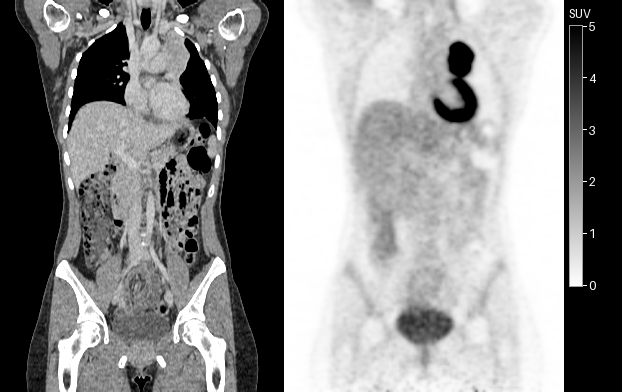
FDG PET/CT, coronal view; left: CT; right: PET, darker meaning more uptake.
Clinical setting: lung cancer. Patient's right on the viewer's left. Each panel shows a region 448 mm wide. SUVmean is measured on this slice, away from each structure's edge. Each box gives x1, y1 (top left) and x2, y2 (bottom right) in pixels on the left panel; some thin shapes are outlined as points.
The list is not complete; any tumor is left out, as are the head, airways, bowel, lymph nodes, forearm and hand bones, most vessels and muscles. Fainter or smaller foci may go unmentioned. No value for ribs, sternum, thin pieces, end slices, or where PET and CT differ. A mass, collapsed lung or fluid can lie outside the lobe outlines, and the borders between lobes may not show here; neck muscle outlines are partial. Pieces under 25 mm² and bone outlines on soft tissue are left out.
The plane lies in the middle of the trunk.
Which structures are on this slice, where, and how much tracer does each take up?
| Structure | Location | Uptake |
|---|---|---|
| urinary bladder | x1=113 y1=313 x2=168 y2=340 | peak SUV 4.2 in this picture |
| liver | x1=67 y1=101 x2=177 y2=188 | SUVmean 1.9 |
| left lower lobe | x1=193 y1=92 x2=216 y2=128 | SUVmean 0.4, well below the liver |
| right lower lobe | outline 78,88 110,94 116,98 123,99 124,104 113,100 90,100 85,102 75,111 68,127 73,92 | SUVmean 0.6, well below the liver |
| right middle lobe | x1=74 y1=69 x2=128 y2=98 | SUVmean 0.5, well below the liver |
| left upper lobe | outline 184,39 188,39 194,45 198,57 204,64 216,98 208,91 196,104 196,99 190,86 182,80 188,76 192,68 193,59 192,51 184,44 | SUVmean 0.4, well below the liver |
| right upper lobe | x1=77 y1=23 x2=128 y2=72 | SUVmean 0.4, well below the liver |
| pancreas | x1=120 y1=167 x2=139 y2=187 and x1=151 y1=148 x2=174 y2=166 | SUVmean 1.7, similar to the liver |
| spleen | x1=207 y1=137 x2=214 y2=157 | SUVmean 1.3, below the liver |
| stomach | x1=168 y1=122 x2=195 y2=147 | SUVmean 1.6, below the liver |
| left thyroid lobe | x1=152 y1=0 x2=156 y2=12 | - |
| right thyroid lobe | x1=137 y1=0 x2=139 y2=5 | - |
| myocardium | outline 170,81 179,84 189,105 188,112 183,117 172,121 160,119 151,110 151,103 153,103 159,113 171,116 182,112 184,108 182,99 178,92 171,85 168,85 167,83 | above SUV 5, the top of the scale |
| left atrium | x1=149 y1=81 x2=165 y2=100 | - |
| right atrium | x1=123 y1=79 x2=147 y2=112 | SUVmean 1.3, below the liver |
| left ventricle | x1=153 y1=84 x2=183 y2=115 | SUVmean 3.1, above the liver |
| aorta | x1=140 y1=39 x2=159 y2=61 and x1=146 y1=189 x2=153 y2=232 | SUVmean 1.4, below the liver |
| left iliac artery | outline 149,248 153,248 155,251 158,260 166,270 167,278 163,277 159,266 154,263 153,259 151,258 151,253 149,252 | - |
| right iliac artery | x1=123 y1=255 x2=139 y2=273 | - |
| left iliac vein | x1=165 y1=289 x2=172 y2=305 and x1=139 y1=249 x2=150 y2=260 | SUVmean 1.1, below the liver |
| right iliac vein | x1=111 y1=283 x2=120 y2=303 | - |
| right common iliac vein | x1=127 y1=248 x2=137 y2=265 | - |
| inferior vena cava | x1=128 y1=191 x2=141 y2=239 | SUVmean 1.3, below the liver |
| portal and splenic vein | x1=111 y1=150 x2=138 y2=168 and x1=154 y1=163 x2=158 y2=168 | SUVmean 1.3, below the liver |
| pulmonary artery | x1=145 y1=54 x2=164 y2=72 | SUVmean 1.4, below the liver |
| left gluteus medius | x1=213 y1=274 x2=230 y2=329 | SUVmean 0.6 |
| right gluteus medius | x1=48 y1=279 x2=66 y2=337 | SUVmean 0.6 |
| left gluteus minimus | x1=204 y1=281 x2=219 y2=331 | SUVmean 0.7 |
| right gluteus minimus | x1=63 y1=281 x2=76 y2=331 | SUVmean 0.7 |
| left iliopsoas | x1=167 y1=253 x2=209 y2=307 | SUVmean 0.7 |
| right iliopsoas | x1=74 y1=253 x2=120 y2=308 | SUVmean 0.7 |
| left ilium and acetabulum | outline 215,257 219,257 224,264 224,271 218,273 209,281 202,304 204,318 200,322 190,320 182,325 177,330 178,340 174,342 173,330 177,317 203,282 | SUVmean 1.1 |
| left inferior pubic (ischiopubic) ramus | x1=156 y1=354 x2=165 y2=367 | - |
| right ilium and acetabulum | outline 63,259 87,295 94,302 94,305 101,311 106,324 106,333 108,334 106,342 104,342 105,336 100,329 98,331 91,323 77,322 79,306 76,293 68,280 56,275 56,268 | SUVmean 1.1 |
| right inferior pubic (ischiopubic) ramus | x1=118 y1=356 x2=125 y2=367 | - |
| left clavicle | x1=177 y1=15 x2=187 y2=23 | - |
| right clavicle | x1=99 y1=9 x2=108 y2=18 | - |
| left femur | x1=182 y1=321 x2=225 y2=391 | SUVmean 0.6 |
| right femur | x1=58 y1=321 x2=99 y2=391 | SUVmean 0.6 |
| left humerus | x1=218 y1=8 x2=243 y2=40 | SUVmean 0.6 |
| right humerus | x1=43 y1=0 x2=69 y2=31 | SUVmean 0.6 |
| right scapula | x1=77 y1=13 x2=80 y2=18 | - |
| right ribs | x1=106 y1=24 x2=115 y2=33 and x1=88 y1=39 x2=94 y2=46 and x1=76 y1=53 x2=80 y2=61 and x1=72 y1=69 x2=75 y2=78 and x1=68 y1=88 x2=72 y2=97 and x1=66 y1=105 x2=69 y2=115 and x1=63 y1=126 x2=66 y2=138 and x1=64 y1=152 x2=68 y2=162 and x1=68 y1=178 x2=72 y2=187 | - |
| left ribs | x1=175 y1=28 x2=183 y2=35 and x1=195 y1=43 x2=198 y2=50 and x1=204 y1=60 x2=209 y2=68 and x1=210 y1=75 x2=214 y2=85 and x1=217 y1=92 x2=219 y2=102 and x1=218 y1=111 x2=221 y2=119 and x1=217 y1=128 x2=219 y2=138 and x1=215 y1=156 x2=218 y2=164 and x1=209 y1=184 x2=213 y2=194 | - |
On PET there is increased uptake at x1=126 y1=317 x2=129 y2=323, in or next to the urinary bladder (peak SUV 4.1 in this picture).
An area of increased uptake lies in the chest, left of the midline, next to the left upper lobe and the pulmonary artery, covering x1=163 y1=41 x2=190 y2=76; peak above SUV 5, the top of the scale.